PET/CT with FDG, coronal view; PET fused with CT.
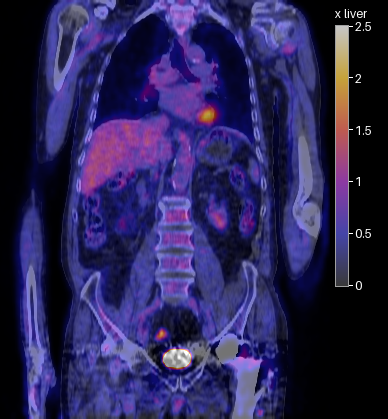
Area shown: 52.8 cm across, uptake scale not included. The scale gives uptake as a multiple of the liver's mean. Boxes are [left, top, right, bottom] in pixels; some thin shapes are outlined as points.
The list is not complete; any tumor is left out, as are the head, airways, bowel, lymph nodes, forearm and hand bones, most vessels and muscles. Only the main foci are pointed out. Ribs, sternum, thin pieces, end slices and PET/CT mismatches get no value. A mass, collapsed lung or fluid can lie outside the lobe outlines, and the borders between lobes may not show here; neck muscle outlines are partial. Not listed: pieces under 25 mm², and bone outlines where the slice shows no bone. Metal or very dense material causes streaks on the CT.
The plane lies in the middle of the trunk.
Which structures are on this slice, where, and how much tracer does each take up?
The left adrenal gland is at [197, 172, 200, 177]. The right adrenal gland is at [155, 172, 156, 177]. Urinary bladder [164, 350, 178, 359] and [182, 356, 185, 362]: peak over 2.5 x liver, where the scale ends. Left kidney: [207, 203, 226, 227]. The liver is at [81, 119, 156, 193] and [160, 138, 169, 162], here 1.0 times the whole liver's mean. The left lower lobe is at outline 218,119 231,119 232,122 238,122 239,125 251,125 251,140 248,134 245,133 244,130 240,130 239,127 232,127 231,124 216,124. The right lower lobe is at outline 157,97 156,108 150,108 149,112 144,112 138,118 125,118 124,115 120,115 119,118 107,118 106,121 100,121 94,127 97,116 99,119 100,116 112,116 113,113 122,113 123,109 143,109 144,106 151,106 152,103 155,103. The right middle lobe is at [97, 78, 157, 118], mean uptake 0.3 times the liver's. Left upper lobe [194, 25, 250, 124]: mean uptake 0.3 times the liver's. The right upper lobe is at [103, 16, 168, 87], mean uptake 0.2 times the liver's. Spleen: [247, 156, 258, 183]. The stomach is at [197, 131, 232, 165], mean uptake 0.3 times the liver's. Myocardium [204, 113, 207, 115]: peak uptake 2.1 times the liver's mean. Left atrium, [161, 84, 198, 118], mean uptake 0.7 times the liver's. The aorta is at [172, 134, 190, 190] and [188, 47, 204, 58], mean uptake 0.7 times the liver's. Left iliac artery: outline 199,300 203,300 207,306 210,318 212,319 214,325 214,334 211,334 206,313 201,309. The right iliac artery is at [142, 306, 150, 318] and [137, 325, 141, 340]. Left iliac vein at [185, 297, 196, 309] and [203, 325, 210, 340]. The right iliac vein is at [151, 294, 158, 309] and [140, 331, 147, 346]. Inferior vena cava, [148, 116, 168, 171], mean uptake 0.8 times the liver's. Portal and splenic vein at [217, 169, 223, 171]. Pulmonary artery [153, 69, 176, 83] and [193, 66, 209, 77]: mean uptake 0.7 times the liver's. Left gluteus medius, [257, 285, 273, 337], mean uptake 0.4 times the liver's. Right gluteus medius [75, 306, 88, 355]: mean uptake 0.4 times the liver's. Left gluteus minimus [246, 306, 256, 340]: mean uptake 0.4 times the liver's. Right gluteus minimus, [88, 313, 99, 359], mean uptake 0.5 times the liver's. Left iliopsoas, [193, 228, 245, 330], mean uptake 0.4 times the liver's. The right iliopsoas is at outline 151,228 153,228 155,238 152,287 141,318 138,319 135,325 133,340 127,340 120,328 113,324 100,309 100,297 108,306 113,306 114,310 120,309 129,290 131,272 136,262 136,256, mean uptake 0.5 times the liver's. Left hip bone, outline 243,263 251,263 257,272 256,293 242,328 242,340 245,343 239,343 238,346 233,346 230,343 227,362 218,362 217,365 204,365 201,369 201,374 193,381 193,384 190,384 186,390 180,390 180,378 184,378 185,375 191,375 194,369 198,368 212,341 215,341 221,331 232,321 246,299 248,285 243,271, mean uptake 0.3 times the liver's. The right hip bone is at outline 95,272 99,272 97,285 99,309 121,331 127,341 136,344 140,350 146,353 148,359 152,360 154,363 152,371 147,371 146,368 139,368 138,365 134,365 131,368 124,359 120,359 119,355 111,352 109,346 104,346 106,335 103,334 98,319 86,300 81,299 81,291 84,285 87,284 90,275 94,275, mean uptake 0.4 times the liver's. Right pubic body: [166, 378, 177, 390]. Left clavicle, [252, 3, 276, 15], mean uptake 0.4 times the liver's. Right clavicle at [88, 0, 114, 8]. The left femur is at [232, 360, 259, 418] and [217, 341, 237, 362], mean uptake 0.2 times the liver's. Left humerus [293, 134, 311, 221] and [274, 19, 292, 43]: mean uptake 0.3 times the liver's. Right humerus [54, 3, 88, 90]: mean uptake 0.2 times the liver's. The left scapula is at [252, 16, 278, 49] and [276, 3, 293, 15], mean uptake 0.4 times the liver's. Right scapula, [95, 6, 107, 18], mean uptake 0.5 times the liver's. The vertebrae (parts of 8 levels) are at [191, 0, 199, 2] and [160, 0, 163, 2] and [168, 6, 193, 21] and [173, 22, 187, 33] and [166, 197, 180, 199] and [159, 206, 190, 224] and [156, 228, 193, 249] and [155, 253, 193, 274] and [157, 278, 193, 296], mean uptake 0.8 times the liver's. The right ribs are at outline 156,0 158,3 161,3 163,8 159,8 158,12 150,12 149,15 146,15 145,18 141,19 141,21 136,21 142,13 146,12 146,9 149,9 150,6 156,2 and [117, 34, 124, 43] and [106, 53, 110, 62] and [98, 75, 102, 83] and [94, 94, 97, 102] and [90, 109, 95, 121] and [85, 128, 91, 143] and [78, 153, 83, 165] and [77, 178, 80, 190] and [73, 209, 76, 218]. Left ribs at outline 205,3 208,3 213,13 216,13 217,16 220,16 221,19 224,19 224,21 227,22 227,27 225,27 224,24 220,24 220,22 216,21 215,18 212,18 211,15 205,15 204,12 201,12 and [235, 38, 242, 46] and [246, 59, 250, 65] and [249, 78, 253, 87] and [250, 94, 254, 102] and [252, 113, 256, 121] and [254, 128, 259, 140] and [256, 147, 262, 162] and [261, 178, 265, 190] and [260, 206, 264, 215].
Increased uptake in or close to the urinary bladder lies at [163, 350, 190, 368]; peak over 2.5 x liver, where the scale ends.